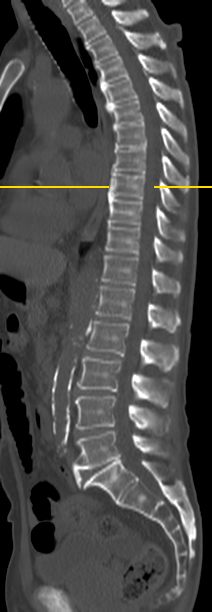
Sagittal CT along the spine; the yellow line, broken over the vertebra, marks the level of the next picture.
The line crosses the T9 vertebral body.
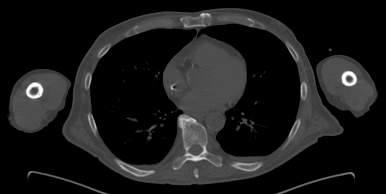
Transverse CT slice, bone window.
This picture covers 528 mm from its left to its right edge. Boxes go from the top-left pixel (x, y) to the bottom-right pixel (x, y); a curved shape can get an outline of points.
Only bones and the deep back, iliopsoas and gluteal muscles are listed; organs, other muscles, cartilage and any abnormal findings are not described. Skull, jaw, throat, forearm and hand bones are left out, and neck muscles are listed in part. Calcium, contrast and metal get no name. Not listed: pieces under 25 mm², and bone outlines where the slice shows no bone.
Structures:
Part of T8: (194, 169) to (197, 176)
T9 vertebra: (172, 123) to (221, 169)
Left 5th rib: (250, 19) to (264, 28)
Left 6th rib: (287, 44) to (298, 61)
Left 7th rib: (301, 82) to (306, 100)
Left 8th rib: (281, 119) to (299, 149)
Left 9th rib: (231, 162) to (262, 171)
Right 5th rib: (126, 26) to (138, 36)
Right 6th rib: (97, 45) to (109, 57)
Right 7th rib: (85, 73) to (91, 90)
Right 8th rib: (88, 114) to (96, 136)
Right 9th rib: outline (116, 160) (139, 170) (153, 170) (154, 172) (145, 175) (136, 175) (121, 168)
Sternum: (183, 14) to (206, 27)
Left humerus: (341, 70) to (356, 86)
Right humerus: (25, 82) to (43, 99)
Left deep back muscles: (200, 163) to (230, 176)
Right deep back muscles: (163, 163) to (193, 177)